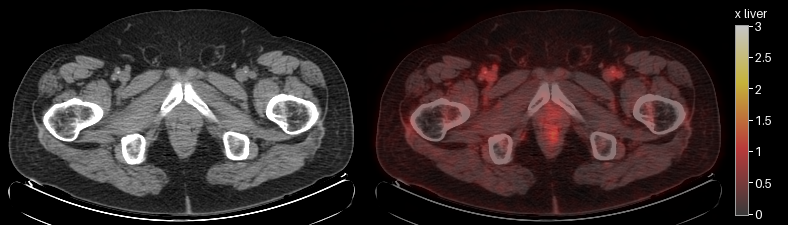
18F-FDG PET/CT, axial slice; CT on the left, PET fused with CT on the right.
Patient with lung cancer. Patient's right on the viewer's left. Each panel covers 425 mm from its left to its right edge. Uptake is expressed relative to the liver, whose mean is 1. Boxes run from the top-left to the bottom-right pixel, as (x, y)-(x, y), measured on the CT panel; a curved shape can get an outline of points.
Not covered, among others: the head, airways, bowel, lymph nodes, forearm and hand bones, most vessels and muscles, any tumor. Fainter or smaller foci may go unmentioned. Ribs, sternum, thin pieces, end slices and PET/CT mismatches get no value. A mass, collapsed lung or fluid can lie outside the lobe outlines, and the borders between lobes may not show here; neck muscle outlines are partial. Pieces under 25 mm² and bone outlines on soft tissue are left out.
Pelvic level.
Left gluteus maximus (209, 136)-(318, 187): mean uptake 0.2 times the liver's. The right gluteus maximus is at (47, 141)-(165, 193), mean uptake 0.3 times the liver's. Left iliopsoas, (256, 79)-(277, 98), mean uptake 0.3 times the liver's. Right iliopsoas, (86, 80)-(109, 99), mean uptake 0.3 times the liver's. Left ischium, (223, 131)-(248, 159), mean uptake 0.3 times the liver's. The left pubic bone is at outline (186, 83) (190, 84) (206, 105) (214, 120) (206, 119) (184, 98), mean uptake 0.4 times the liver's. Right ischium (121, 134)-(144, 163): mean uptake 0.3 times the liver's. Right pubic bone, (161, 83)-(182, 115), mean uptake 0.4 times the liver's. Left femur (266, 94)-(317, 134): mean uptake 0.2 times the liver's. Right femur (44, 98)-(103, 140): mean uptake 0.3 times the liver's.